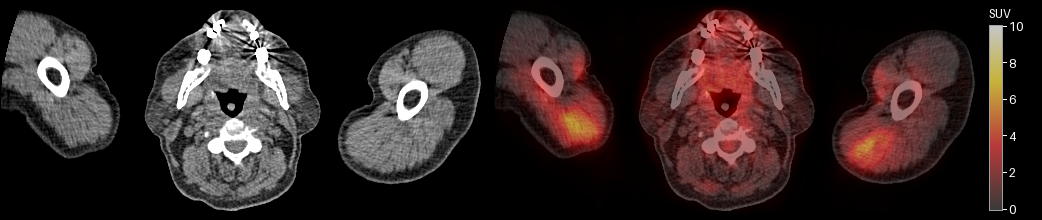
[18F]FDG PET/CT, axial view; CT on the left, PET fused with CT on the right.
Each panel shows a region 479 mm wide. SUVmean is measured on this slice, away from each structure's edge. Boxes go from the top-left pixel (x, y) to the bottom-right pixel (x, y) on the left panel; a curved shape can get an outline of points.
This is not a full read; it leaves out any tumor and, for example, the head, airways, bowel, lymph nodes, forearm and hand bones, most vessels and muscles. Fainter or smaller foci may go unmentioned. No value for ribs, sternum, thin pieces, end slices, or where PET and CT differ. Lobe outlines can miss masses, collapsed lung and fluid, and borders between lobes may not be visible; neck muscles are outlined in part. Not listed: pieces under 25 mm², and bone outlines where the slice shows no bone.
Level of the upper cervical spine.
Left humerus, (397, 79) to (428, 119), mean SUV 1.3. Right humerus, (37, 56) to (68, 96), mean SUV 1.3. Cervical vertebrae (parts of two levels) at (226, 119) to (241, 129) and (207, 128) to (260, 164).
Increased uptake in the right arm or shoulder covers (42, 82) to (107, 145) (SUV up to 6.4 here). Focal uptake in the left arm or shoulder, at (354, 128) to (401, 169): SUV up to 6.0 here. Increased uptake at the level of the upper neck, near the midline, in front of the spine covers (202, 51) to (258, 131) (SUV up to 4.3 here). Focal uptake in the right arm or shoulder, at (80, 60) to (88, 79): SUV up to 3.7 here. A focus of increased uptake lies at the level of the upper neck, over 4 cm in front of the spine, near the midline, at (216, 14) to (243, 40); SUV up to 3.5 here. A focus of increased uptake lies at the level of the upper neck, over 4 cm in front of the spine, at (247, 18) to (261, 38); SUV up to 3.1 here.